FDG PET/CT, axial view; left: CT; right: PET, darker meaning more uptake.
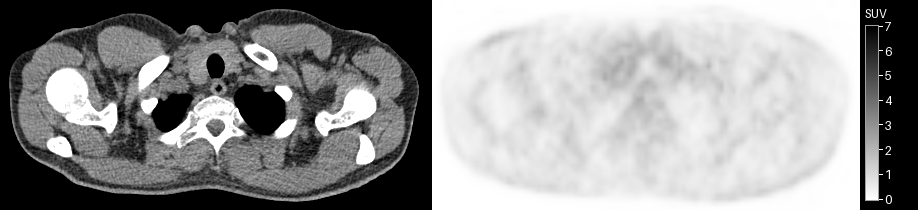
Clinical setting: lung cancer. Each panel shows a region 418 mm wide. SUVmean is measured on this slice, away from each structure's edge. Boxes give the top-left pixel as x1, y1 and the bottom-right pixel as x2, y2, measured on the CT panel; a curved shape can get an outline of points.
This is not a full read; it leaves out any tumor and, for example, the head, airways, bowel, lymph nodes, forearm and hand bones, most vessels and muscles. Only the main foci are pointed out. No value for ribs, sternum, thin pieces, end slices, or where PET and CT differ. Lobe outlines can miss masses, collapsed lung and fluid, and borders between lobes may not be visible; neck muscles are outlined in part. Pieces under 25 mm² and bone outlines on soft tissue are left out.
Lower neck and top of the chest.
Upper lobe of the left lung x1=235 y1=87 x2=282 y2=132: mean SUV 0.6. Upper lobe of the right lung: x1=154 y1=96 x2=188 y2=130. The left lobe of the thyroid is at x1=212 y1=43 x2=238 y2=72, mean SUV 1.9. The right lobe of the thyroid is at x1=189 y1=43 x2=211 y2=81, mean SUV 2.0. Left paraspinal muscles, x1=223 y1=139 x2=256 y2=169, mean SUV 0.7. The right paraspinal muscles are at x1=180 y1=139 x2=211 y2=166, mean SUV 0.8. Left clavicle x1=244 y1=43 x2=277 y2=71: mean SUV 0.9. Right clavicle, x1=138 y1=55 x2=169 y2=88, mean SUV 0.9. Left humerus: x1=346 y1=83 x2=370 y2=96. Right humerus x1=46 y1=68 x2=88 y2=114: mean SUV 0.6. The left scapula is at x1=316 y1=92 x2=376 y2=134 and x1=356 y1=134 x2=374 y2=164, mean SUV 1.0. Right scapula, x1=62 y1=101 x2=116 y2=133 and x1=47 y1=137 x2=71 y2=156, mean SUV 0.9. Vertebrae (parts of two levels) x1=194 y1=96 x2=233 y2=116 and outline 219,116 230,117 234,126 245,135 228,136 218,150 205,136 197,136 184,146 177,144 183,133 205,119 208,119 205,129 212,137 218,137 226,127: mean SUV 1.6. Right ribs: x1=142 y1=99 x2=156 y2=112 and outline 192,112 195,115 193,122 173,143 160,140 162,136 183,124. Left ribs at x1=275 y1=87 x2=290 y2=101 and x1=233 y1=109 x2=242 y2=122 and x1=275 y1=120 x2=294 y2=136.